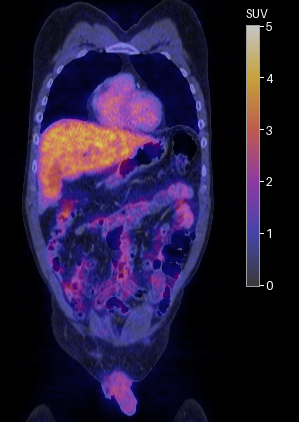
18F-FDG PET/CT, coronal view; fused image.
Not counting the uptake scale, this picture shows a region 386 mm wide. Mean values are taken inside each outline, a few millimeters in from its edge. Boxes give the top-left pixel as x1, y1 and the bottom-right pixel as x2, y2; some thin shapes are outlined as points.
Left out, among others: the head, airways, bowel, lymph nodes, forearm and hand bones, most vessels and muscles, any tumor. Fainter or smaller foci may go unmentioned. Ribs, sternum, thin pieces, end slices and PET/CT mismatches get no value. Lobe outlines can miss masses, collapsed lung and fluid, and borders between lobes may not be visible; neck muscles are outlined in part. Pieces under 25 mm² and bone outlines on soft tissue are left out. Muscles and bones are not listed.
The plane lies in the front part of the trunk.
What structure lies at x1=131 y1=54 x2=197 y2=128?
Left upper lobe, SUVmean 0.5.
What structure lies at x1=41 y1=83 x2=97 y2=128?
Right middle lobe, SUVmean 0.5.
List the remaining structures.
Gallbladder: x1=48 y1=165 x2=61 y2=188; SUVmean 2.9
Right upper lobe: x1=51 y1=51 x2=118 y2=89; SUVmean 0.4
Right ventricle: x1=93 y1=73 x2=134 y2=128; SUVmean 2.0
Myocardium: x1=122 y1=88 x2=163 y2=130; SUVmean 1.7
Left ventricle: x1=131 y1=96 x2=156 y2=127; SUVmean 2.1
Liver: x1=37 y1=118 x2=152 y2=215; SUVmean 3.1
Portal and splenic vein: x1=82 y1=148 x2=87 y2=153
Stomach: x1=104 y1=139 x2=167 y2=188; SUVmean 1.2